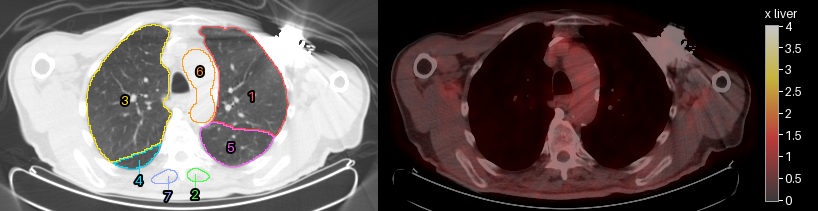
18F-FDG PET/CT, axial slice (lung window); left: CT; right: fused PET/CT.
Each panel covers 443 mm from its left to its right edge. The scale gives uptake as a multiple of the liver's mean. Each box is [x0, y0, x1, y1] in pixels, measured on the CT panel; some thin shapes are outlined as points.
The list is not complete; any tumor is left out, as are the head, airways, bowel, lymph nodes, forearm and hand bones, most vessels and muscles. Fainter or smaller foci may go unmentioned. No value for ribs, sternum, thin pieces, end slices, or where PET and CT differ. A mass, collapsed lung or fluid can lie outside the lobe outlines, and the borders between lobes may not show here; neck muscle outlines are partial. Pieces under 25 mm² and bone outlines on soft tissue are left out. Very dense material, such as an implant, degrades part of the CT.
The slice passes through the chest.
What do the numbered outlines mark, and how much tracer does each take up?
1: left upper lobe, mean uptake 0.2 times the liver's
2: left deep back muscles, mean uptake 0.4 times the liver's
3: right upper lobe, mean uptake 0.2 times the liver's
4: right lower lobe
5: left lower lobe, mean uptake 0.2 times the liver's
6: aorta, mean uptake 0.8 times the liver's
7: right deep back muscles, mean uptake 0.4 times the liver's
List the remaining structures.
Left humerus: [330, 71, 347, 91]; mean uptake 0.2 times the liver's
Right humerus: [32, 52, 54, 77]; mean uptake 0.2 times the liver's
Left scapula: outline 285,154 289,156 287,163 261,184 255,184 254,180 267,173
Right scapula: outline 76,148 81,150 94,173 104,182 103,186 94,184 86,174 74,155
Sternum: [168, 16, 212, 24]
Vertebrae (parts of two levels): [166, 120, 195, 142] and [163, 141, 209, 170] and [179, 169, 184, 179]; mean uptake 0.6 times the liver's
Right ribs: [121, 24, 139, 39] and [89, 63, 98, 76] and [80, 103, 86, 116] and [84, 132, 92, 145] and [158, 143, 166, 157] and [97, 159, 116, 175]
Left ribs: [252, 33, 270, 55] and [284, 78, 292, 90] and [287, 107, 293, 118] and [274, 132, 285, 144] and [194, 143, 210, 161] and [244, 158, 267, 173]